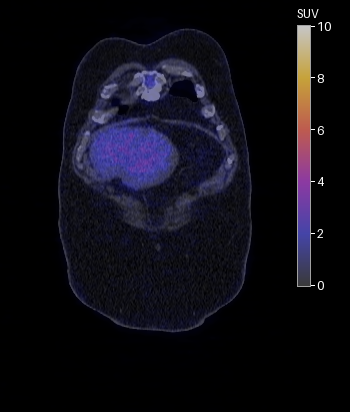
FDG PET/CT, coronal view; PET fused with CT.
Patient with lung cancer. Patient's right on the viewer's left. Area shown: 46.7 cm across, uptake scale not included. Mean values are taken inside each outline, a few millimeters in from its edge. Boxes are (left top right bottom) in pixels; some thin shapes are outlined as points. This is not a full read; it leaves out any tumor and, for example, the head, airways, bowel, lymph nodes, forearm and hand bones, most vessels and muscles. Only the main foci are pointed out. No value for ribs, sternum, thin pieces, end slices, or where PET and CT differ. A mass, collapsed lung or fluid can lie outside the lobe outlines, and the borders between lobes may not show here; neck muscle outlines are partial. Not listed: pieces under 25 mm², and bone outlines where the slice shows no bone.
The plane lies in the front part of the trunk.
| Structure | Location | Uptake |
|---|---|---|
| liver | (89 125 178 188) | SUVmean 2.0 |
| right middle lobe | (120 109 125 111) | - |
| left upper lobe | (169 81 196 100) | - |
| sternum | (140 71 159 100) | - |
| left ribs | (197 86 202 96) and (212 109 213 115) | - |